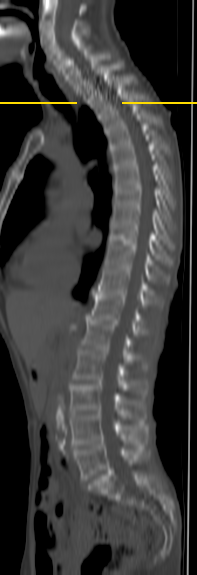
The yellow line on this side view shows where the following axial slice lies.
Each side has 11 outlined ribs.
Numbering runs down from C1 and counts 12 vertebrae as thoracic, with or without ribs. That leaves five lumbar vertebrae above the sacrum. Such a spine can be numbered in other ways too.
The line crosses the T2 vertebral body.
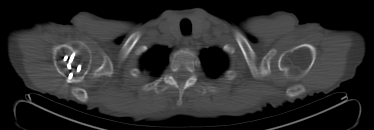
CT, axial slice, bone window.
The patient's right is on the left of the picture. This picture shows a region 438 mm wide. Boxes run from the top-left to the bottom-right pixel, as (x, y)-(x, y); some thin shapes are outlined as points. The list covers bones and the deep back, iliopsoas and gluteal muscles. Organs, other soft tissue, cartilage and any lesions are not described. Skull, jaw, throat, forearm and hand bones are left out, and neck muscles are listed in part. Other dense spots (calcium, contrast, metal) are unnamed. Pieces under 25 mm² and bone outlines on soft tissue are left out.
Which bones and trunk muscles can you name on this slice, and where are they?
Part of T1: (180, 49)-(194, 56). T2 vertebra: (171, 53)-(194, 72) and (176, 83)-(191, 104). Part of T3: (155, 76)-(176, 92) and (197, 86)-(204, 94) and (186, 77)-(195, 84). Left 1st rib at (223, 45)-(233, 53). Left 2nd rib: (225, 71)-(235, 79). Right 1st rib: (136, 46)-(147, 54). The right 2nd rib is at (131, 69)-(139, 76). Right 3rd rib at (143, 79)-(162, 89). The left clavicle is at outline (237, 34) (245, 39) (254, 53) (254, 63) (256, 65) (260, 63) (259, 72) (262, 78) (258, 78) (252, 73) (237, 41). Right clavicle at (121, 32)-(139, 58). Left humerus: (278, 43)-(316, 81). Right humerus at (53, 42)-(91, 81). Left scapula at (260, 50)-(275, 77) and (287, 81)-(303, 96). Right scapula at (90, 54)-(113, 76) and (72, 87)-(87, 100). Left deep back muscles: (185, 88)-(204, 104). The right deep back muscles are at (156, 88)-(176, 103).